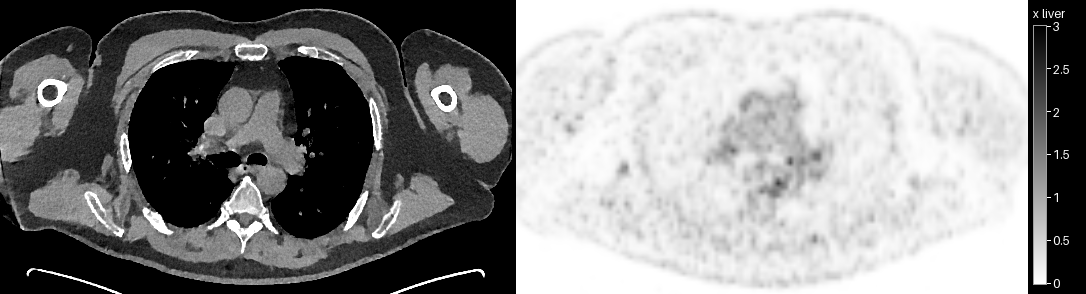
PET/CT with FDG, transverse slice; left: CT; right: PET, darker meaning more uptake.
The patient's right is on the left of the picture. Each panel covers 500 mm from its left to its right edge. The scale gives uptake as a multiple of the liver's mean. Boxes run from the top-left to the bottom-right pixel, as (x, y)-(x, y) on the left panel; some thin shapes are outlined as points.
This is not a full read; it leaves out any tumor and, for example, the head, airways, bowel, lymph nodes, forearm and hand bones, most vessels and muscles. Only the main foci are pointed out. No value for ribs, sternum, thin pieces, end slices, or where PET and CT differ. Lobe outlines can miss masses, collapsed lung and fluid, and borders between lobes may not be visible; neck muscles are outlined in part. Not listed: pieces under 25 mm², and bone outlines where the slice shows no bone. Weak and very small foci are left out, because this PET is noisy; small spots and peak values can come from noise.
The slice passes through the chest.
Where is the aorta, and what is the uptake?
At (219, 88)-(251, 122) and (256, 167)-(286, 196); mean uptake 0.9 times the liver's.
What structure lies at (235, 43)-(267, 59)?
Sternum.
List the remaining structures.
Right humerus: (37, 78)-(66, 105); mean uptake 0.2 times the liver's
Pulmonary artery: outline (266, 92) (279, 95) (274, 121) (283, 140) (299, 158) (299, 167) (294, 172) (283, 169) (260, 140) (236, 146) (226, 144) (248, 123) (258, 98); mean uptake 0.8 times the liver's
Right lower lobe: (158, 172)-(232, 228); mean uptake 0.3 times the liver's
Vertebrae (parts of two levels): (227, 178)-(264, 214) and (227, 220)-(238, 229) and (241, 221)-(260, 231) and (230, 227)-(258, 252); mean uptake 0.8 times the liver's
Right upper lobe: (129, 58)-(234, 211); mean uptake 0.2 times the liver's
Left ribs: (328, 53)-(342, 64) and (371, 99)-(380, 149) and (345, 192)-(367, 229) and (261, 211)-(279, 234)
Left lower lobe: (272, 177)-(352, 239); mean uptake 0.3 times the liver's
Left upper lobe: (281, 55)-(374, 206); mean uptake 0.2 times the liver's
Right ribs: (152, 55)-(185, 72) and (121, 135)-(131, 172) and (205, 205)-(229, 230) and (143, 209)-(173, 234)
Right deep back muscles: (201, 230)-(239, 254); mean uptake 0.4 times the liver's
Left humerus: (431, 84)-(456, 110); mean uptake 0.3 times the liver's
Left deep back muscles: (249, 233)-(290, 260); mean uptake 0.5 times the liver's
Left scapula: outline (396, 203) (398, 204) (398, 211) (392, 225) (380, 237) (375, 237) (373, 232) (381, 225)
Right scapula: outline (87, 192) (94, 193) (99, 200) (103, 209) (102, 219) (122, 230) (122, 234) (113, 234) (95, 216) (87, 203); mean uptake 0.6 times the liver's